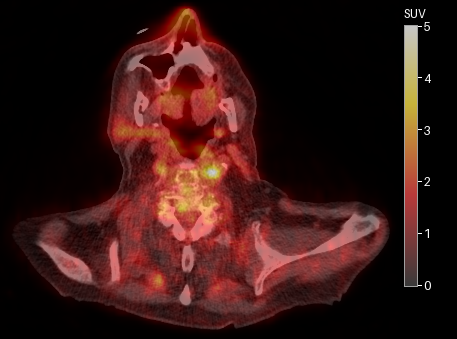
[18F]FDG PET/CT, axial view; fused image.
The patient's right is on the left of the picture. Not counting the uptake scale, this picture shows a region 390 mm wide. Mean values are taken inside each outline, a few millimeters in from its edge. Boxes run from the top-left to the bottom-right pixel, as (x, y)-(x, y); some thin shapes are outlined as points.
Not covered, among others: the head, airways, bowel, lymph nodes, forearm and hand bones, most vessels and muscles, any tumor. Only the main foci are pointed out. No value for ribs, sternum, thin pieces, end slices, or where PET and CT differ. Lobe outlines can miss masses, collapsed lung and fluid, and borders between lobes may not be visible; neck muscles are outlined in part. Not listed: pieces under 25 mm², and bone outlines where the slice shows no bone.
Level of the middle cervical spine.
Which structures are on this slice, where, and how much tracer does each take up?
On this slice:
Left deep back muscles (part): (194, 243)-(222, 297); SUVmean 0.9
Right deep back muscles (part): (148, 231)-(178, 290); SUVmean 0.9
Left scapula: outline (353, 213) (375, 216) (375, 228) (355, 240) (274, 270) (264, 280) (260, 294) (255, 293) (256, 277) (261, 270) (255, 248) (257, 230) (263, 242) (276, 251) (284, 255) (301, 254) (335, 234); SUVmean 0.9
Right scapula: outline (41, 242) (80, 261) (92, 278) (81, 280) (65, 273) (40, 245) and (110, 243)-(116, 281); SUVmean 1.1
Vertebrae (parts of 7 levels): (180, 158)-(193, 166) and (176, 166)-(196, 183) and (168, 177)-(205, 200) and (159, 195)-(176, 214) and (191, 195)-(218, 211) and (159, 209)-(221, 240) and (216, 232)-(229, 243) and (182, 246)-(193, 271) and (180, 286)-(189, 303); SUVmean 2.2
Focal uptake at the level of the middle of the neck, left of the midline, next to the spine, at (196, 164)-(220, 179): peak above SUV 5, the top of the scale. There is a focus of increased uptake at the level of the middle of the neck, right of the midline, beside the spine (peak SUV 3.0 in this picture), at (158, 165)-(164, 172). There is a focus of increased uptake at the level of the middle of the neck, over 4 cm in front of the spine, near the midline (peak SUV 2.9 in this picture), at (182, 9)-(188, 16).